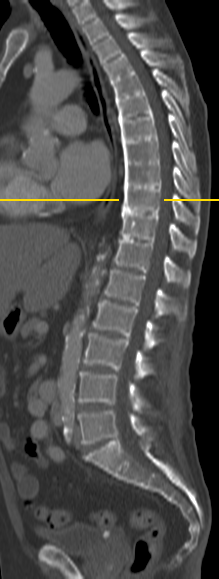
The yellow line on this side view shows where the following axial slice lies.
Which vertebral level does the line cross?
Level: T10.
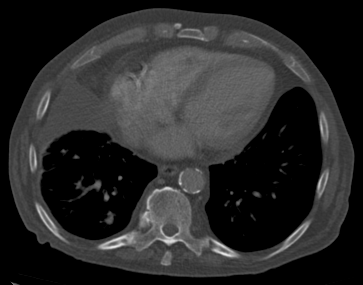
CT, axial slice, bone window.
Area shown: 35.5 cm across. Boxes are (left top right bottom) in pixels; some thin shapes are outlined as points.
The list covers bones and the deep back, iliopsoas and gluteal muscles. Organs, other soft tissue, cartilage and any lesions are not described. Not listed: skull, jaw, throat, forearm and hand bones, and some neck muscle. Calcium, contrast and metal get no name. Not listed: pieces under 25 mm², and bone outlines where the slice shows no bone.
Anatomy:
- Part of T9: (162 250 170 264)
- T10: (134 187 202 255)
- Left rib 6: (286 59 309 81)
- Left rib 7: (320 113 327 143)
- Left rib 8: (317 170 327 198)
- Left rib 9: (260 222 309 260)
- Left rib 10: (200 236 238 256)
- Right rib 6: (71 47 98 67)
- Right rib 7: (37 91 48 119)
- Right rib 8: (29 145 36 172)
- Right rib 9: (36 204 68 243)
- Right rib 10: outline 141,218 148,222 148,226 132,244 110,249 99,247 135,230
- Sternum: (177 28 206 39)
- Left paraspinal muscles: (173 247 219 266)
- Right paraspinal muscles: (119 245 161 261)